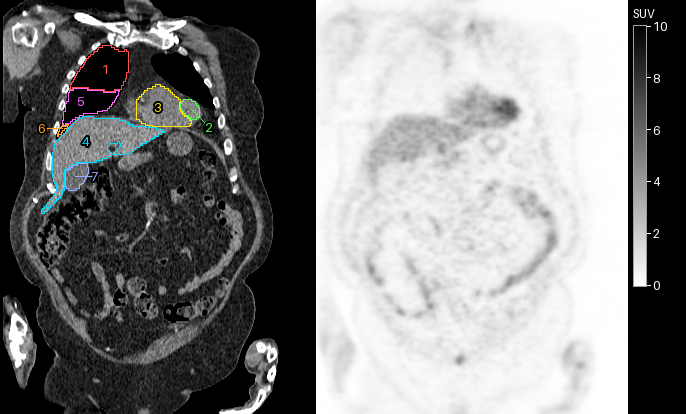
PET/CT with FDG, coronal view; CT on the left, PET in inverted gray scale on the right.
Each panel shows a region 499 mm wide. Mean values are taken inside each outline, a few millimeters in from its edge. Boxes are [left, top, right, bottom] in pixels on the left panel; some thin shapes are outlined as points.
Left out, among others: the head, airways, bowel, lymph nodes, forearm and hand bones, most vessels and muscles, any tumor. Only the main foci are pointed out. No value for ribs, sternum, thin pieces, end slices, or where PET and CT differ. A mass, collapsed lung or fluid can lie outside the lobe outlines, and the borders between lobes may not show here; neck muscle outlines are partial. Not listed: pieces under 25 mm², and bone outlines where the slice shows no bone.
The plane lies in the front part of the trunk.
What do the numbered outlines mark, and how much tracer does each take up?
1: right upper lobe, SUVmean about 0.6
2: myocardium, peak SUV 7.0 in this picture
3: right ventricle, SUVmean about 3.1
4: liver, SUVmean about 2.9
5: right middle lobe, SUVmean about 0.5
6: right lower lobe
7: gallbladder, SUVmean about 0.9
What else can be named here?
Left upper lobe: [153, 54, 213, 108]; SUVmean about 0.5
Stomach: [166, 131, 191, 154] and [119, 152, 152, 169]; SUVmean about 1.7
Right atrium: [126, 101, 135, 113]
Left clavicle: [157, 21, 184, 35]; SUVmean about 1.9
Right clavicle: [105, 21, 129, 36] and [75, 13, 100, 23]; SUVmean about 1.7
Right humerus: [12, 21, 36, 46]; SUVmean about 0.9
Right scapula: [44, 22, 53, 33]
Sternum: [126, 28, 161, 46]
Right ribs: [108, 34, 112, 40] and [92, 43, 99, 50] and [79, 56, 84, 65] and [68, 71, 74, 78] and [62, 84, 67, 93] and [59, 101, 64, 110] and [53, 122, 58, 134] and [46, 152, 50, 168] and [47, 184, 54, 192]
Left ribs: [178, 47, 185, 55] and [193, 62, 199, 70] and [204, 79, 210, 87] and [213, 97, 218, 108] and [218, 114, 223, 128] and [224, 139, 231, 153]